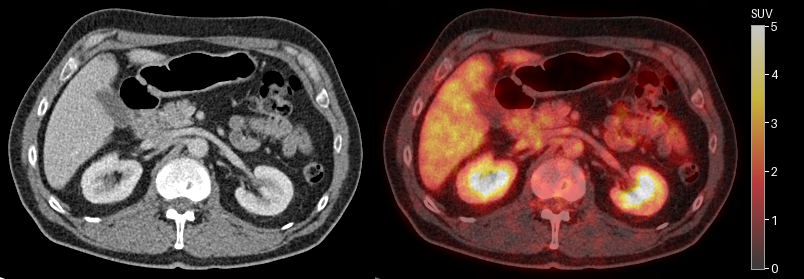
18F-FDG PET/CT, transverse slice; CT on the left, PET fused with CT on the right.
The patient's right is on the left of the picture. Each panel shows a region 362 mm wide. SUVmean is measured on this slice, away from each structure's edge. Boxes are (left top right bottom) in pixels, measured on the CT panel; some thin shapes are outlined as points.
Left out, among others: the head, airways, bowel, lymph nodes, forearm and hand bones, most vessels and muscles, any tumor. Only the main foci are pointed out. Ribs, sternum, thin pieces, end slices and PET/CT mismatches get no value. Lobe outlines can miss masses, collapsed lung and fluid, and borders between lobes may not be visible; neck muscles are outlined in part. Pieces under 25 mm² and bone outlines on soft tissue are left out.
Abdomen.
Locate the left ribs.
At (316 89 328 105) and (333 135 341 150) and (318 195 328 208) and (282 223 292 228).
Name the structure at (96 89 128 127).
Gallbladder, mean SUV 1.4, below the liver.
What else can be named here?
Left psoas muscle: (210 188 218 207)
Left kidney: (235 166 292 214); mean SUV 3.9, above the liver
Right kidney: (81 152 141 202); mean SUV 3.8, above the liver
Pancreas: (158 100 189 127); mean SUV 1.9, below the liver
Liver: (44 54 117 188) and (129 49 164 63); mean SUV 2.7
IVC: (149 131 174 147); mean SUV 2.4, similar to the liver
Stomach with its contents: (135 51 257 96); mean SUV 0.4, well below the liver
Right psoas muscle: (145 183 155 200)
Left paraspinal muscles: (187 220 272 254); mean SUV 0.7
Right paraspinal muscles: (87 217 172 250); mean SUV 0.6
Aorta: (187 137 208 156); mean SUV 2.0, below the liver
Vertebra: (156 164 209 200) and outline 167,211 175,211 179,215 191,212 194,215 194,219 184,221 181,232 183,245 180,248 175,247 178,237 175,220 167,217
Right ribs: (38 97 47 113) and (28 146 35 163) and (48 197 63 211) and (84 217 98 220)
On PET there is increased uptake at (250 174 279 205), in or next to the left kidney (peak above the display maximum of SUV 5). Increased uptake in or close to the right kidney lies at (95 169 132 196); peak above the display maximum of SUV 5.